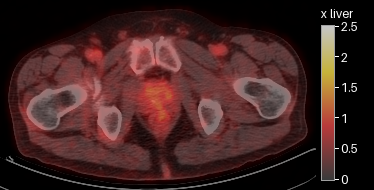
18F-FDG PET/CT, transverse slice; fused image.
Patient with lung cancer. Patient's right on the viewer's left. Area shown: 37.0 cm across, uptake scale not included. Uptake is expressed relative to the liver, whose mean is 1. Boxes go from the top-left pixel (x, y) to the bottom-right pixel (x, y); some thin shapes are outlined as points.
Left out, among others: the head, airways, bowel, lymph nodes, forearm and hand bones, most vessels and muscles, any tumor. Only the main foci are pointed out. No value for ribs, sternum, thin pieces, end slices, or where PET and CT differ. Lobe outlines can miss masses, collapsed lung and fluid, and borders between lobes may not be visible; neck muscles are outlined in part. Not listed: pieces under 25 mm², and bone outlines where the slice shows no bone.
The slice passes through the pelvis.
[{"structure": "left femoral artery", "location": "(219, 45) to (225, 53)"}, {"structure": "right femoral artery", "location": "(85, 50) to (92, 57)"}, {"structure": "right femoral vein", "location": "(94, 51) to (100, 58)"}, {"structure": "left gluteus maximus", "location": "(177, 123) to (287, 164)", "uptake": "mean uptake 0.2 times the liver's"}, {"structure": "right gluteus maximus", "location": "(33, 134) to (148, 169)", "uptake": "mean uptake 0.3 times the liver's"}, {"structure": "left iliopsoas", "location": "(232, 53) to (255, 72)", "uptake": "mean uptake 0.3 times the liver's"}, {"structure": "right iliopsoas", "location": "(57, 57) to (83, 79)", "uptake": "mean uptake 0.4 times the liver's"}, {"structure": "left ischium", "location": "(198, 99) to (222, 134)", "uptake": "mean uptake 0.2 times the liver's"}, {"structure": "left pubic bone", "location": "(155, 37) to (180, 71)", "uptake": "mean uptake 0.4 times the liver's"}, {"structure": "right pubic bone", "location": "(129, 40) to (153, 74)", "uptake": "mean uptake 0.6 times the liver's"}, {"structure": "right ischium", "location": "(97, 106) to (120, 139)", "uptake": "mean uptake 0.3 times the liver's"}, {"structure": "left femur", "location": "(233, 77) to (290, 118)", "uptake": "mean uptake 0.1 times the liver's"}, {"structure": "right femur", "location": "(27, 84) to (88, 129) and (91, 79) to (100, 100)", "uptake": "mean uptake 0.2 times the liver's"}]